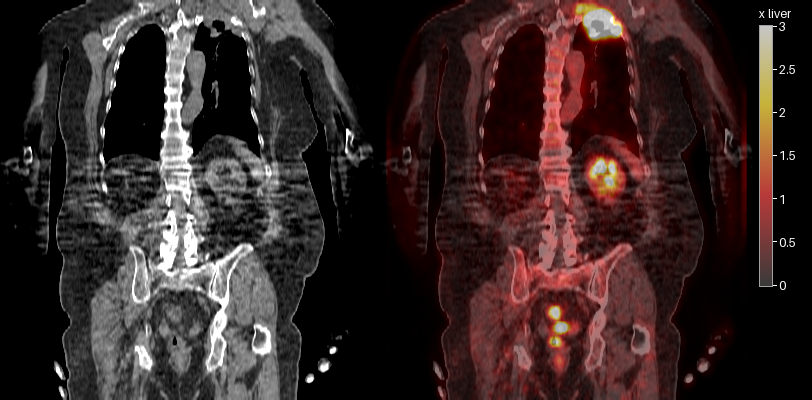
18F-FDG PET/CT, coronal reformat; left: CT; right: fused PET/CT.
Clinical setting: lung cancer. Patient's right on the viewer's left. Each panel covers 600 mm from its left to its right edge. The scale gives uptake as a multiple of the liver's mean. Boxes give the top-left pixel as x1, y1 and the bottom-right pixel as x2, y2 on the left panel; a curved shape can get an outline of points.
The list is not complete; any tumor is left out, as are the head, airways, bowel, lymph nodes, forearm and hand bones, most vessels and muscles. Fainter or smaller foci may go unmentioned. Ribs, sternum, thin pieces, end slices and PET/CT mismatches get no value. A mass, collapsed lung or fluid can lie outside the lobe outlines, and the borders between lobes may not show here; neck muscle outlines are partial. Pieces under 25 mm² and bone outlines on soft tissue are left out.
The plane lies in the back part of the trunk.
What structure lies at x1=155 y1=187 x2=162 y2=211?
Right psoas.
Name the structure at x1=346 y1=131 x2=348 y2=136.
Left humerus.
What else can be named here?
Right hip bone: x1=146 y1=325 x2=150 y2=336
Right scapula: outline 141,6 145,6 146,9 148,6 148,11 145,11 144,15 140,15 139,18 129,18 128,21 125,21 116,31 109,49 105,49 103,46 105,37 112,37 120,22 123,22 127,16 135,16 136,12 141,11
Left ribs: x1=195 y1=16 x2=201 y2=24 and x1=232 y1=19 x2=241 y2=27 and x1=242 y1=34 x2=248 y2=40 and x1=247 y1=50 x2=252 y2=58 and x1=249 y1=66 x2=253 y2=77 and x1=250 y1=84 x2=255 y2=96 and x1=250 y1=109 x2=257 y2=124 and x1=259 y1=134 x2=263 y2=146 and x1=266 y1=166 x2=271 y2=177
Right ilium: x1=130 y1=247 x2=147 y2=302; mean uptake 0.8 times the liver's
Left ilium and ischium: outline 240,244 249,244 252,249 251,252 246,253 244,258 240,258 236,262 235,268 230,272 230,277 228,278 228,302 224,309 227,321 221,331 221,336 225,341 222,365 214,368 213,371 207,371 205,362 212,349 209,331 217,312 222,308 218,299 212,299 216,262 219,259 224,259 229,253 233,253; mean uptake 0.6 times the liver's
Right gluteus maximus: x1=90 y1=281 x2=119 y2=396; mean uptake 0.4 times the liver's
Right gluteus medius: x1=116 y1=253 x2=134 y2=302; mean uptake 0.4 times the liver's
Right upper lobe: x1=124 y1=25 x2=164 y2=55; mean uptake 0.3 times the liver's
Left psoas: x1=194 y1=191 x2=208 y2=227; mean uptake 0.4 times the liver's
Spleen: outline 229,137 236,137 237,141 242,141 242,147 247,147 251,153 258,156 263,166 263,180 256,180 250,174 247,162 241,155 237,155 234,152 234,147 229,143; mean uptake 0.8 times the liver's
Left gluteus medius: x1=232 y1=256 x2=273 y2=324; mean uptake 0.4 times the liver's
Sacrum: x1=148 y1=262 x2=215 y2=299; mean uptake 0.8 times the liver's
Left gluteus minimus: x1=235 y1=316 x2=238 y2=318
Right ischium: x1=135 y1=344 x2=151 y2=371; mean uptake 0.4 times the liver's
Left upper lobe: x1=241 y1=41 x2=244 y2=46
Left lower lobe: x1=192 y1=31 x2=259 y2=155; mean uptake 0.3 times the liver's
Right deep back muscles: x1=160 y1=3 x2=176 y2=21 and x1=147 y1=237 x2=159 y2=249; mean uptake 0.4 times the liver's
Vertebrae (parts of 17 levels): x1=176 y1=0 x2=179 y2=5 and x1=177 y1=9 x2=184 y2=21 and x1=183 y1=19 x2=193 y2=27 and x1=171 y1=22 x2=181 y2=27 and x1=171 y1=28 x2=189 y2=49 and x1=167 y1=47 x2=187 y2=65 and x1=166 y1=62 x2=183 y2=77 and x1=166 y1=75 x2=182 y2=90 and x1=165 y1=91 x2=181 y2=105 and x1=166 y1=106 x2=180 y2=121 and x1=163 y1=122 x2=186 y2=136 and x1=161 y1=134 x2=189 y2=152 and x1=160 y1=153 x2=189 y2=171 and x1=162 y1=172 x2=189 y2=190 and x1=182 y1=191 x2=190 y2=202 and x1=166 y1=194 x2=170 y2=205 and outline 169,209 173,212 173,218 176,222 173,240 169,240 168,236 168,231 171,230 170,224 155,224 154,227 149,227 154,222 164,222 and x1=187 y1=216 x2=195 y2=224 and x1=185 y1=228 x2=203 y2=249 and x1=163 y1=231 x2=168 y2=240 and x1=163 y1=237 x2=177 y2=255 and x1=160 y1=244 x2=174 y2=261 and x1=185 y1=244 x2=208 y2=261; mean uptake 0.9 times the liver's
Aorta: x1=181 y1=50 x2=206 y2=124; mean uptake 0.8 times the liver's
Right lower lobe: x1=103 y1=50 x2=164 y2=161; mean uptake 0.2 times the liver's
Left femur: x1=252 y1=325 x2=271 y2=355; mean uptake 0.2 times the liver's
Left deep back muscles: x1=182 y1=0 x2=197 y2=15; mean uptake 0.6 times the liver's
Right ribs: x1=163 y1=28 x2=168 y2=33 and x1=128 y1=31 x2=136 y2=36 and x1=119 y1=47 x2=124 y2=55 and x1=114 y1=62 x2=118 y2=71 and x1=110 y1=81 x2=115 y2=90 and x1=106 y1=100 x2=110 y2=111 and x1=100 y1=128 x2=104 y2=136 and x1=100 y1=153 x2=103 y2=165 and x1=103 y1=181 x2=105 y2=193
Left kidney: x1=205 y1=156 x2=246 y2=205; mean uptake 2.1 times the liver's
Left scapula: outline 249,0 251,0 254,9 264,9 263,15 259,15 258,18 254,18 253,9 250,5
On PET there is increased uptake at x1=212 y1=159 x2=236 y2=186, in or next to the left kidney (peak above 3 times the liver's mean, the top of the scale).
Increased uptake in the chest, left of the midline, next to the left lower lobe and the left deep back muscles covers x1=196 y1=3 x2=244 y2=40 (peak above 3 times the liver's mean, the top of the scale).
There is increased uptake at x1=175 y1=322 x2=189 y2=333, x1=171 y1=306 x2=180 y2=318 and x1=171 y1=337 x2=181 y2=346 (brightest of these: peak above 3 times the liver's mean, the top of the scale).